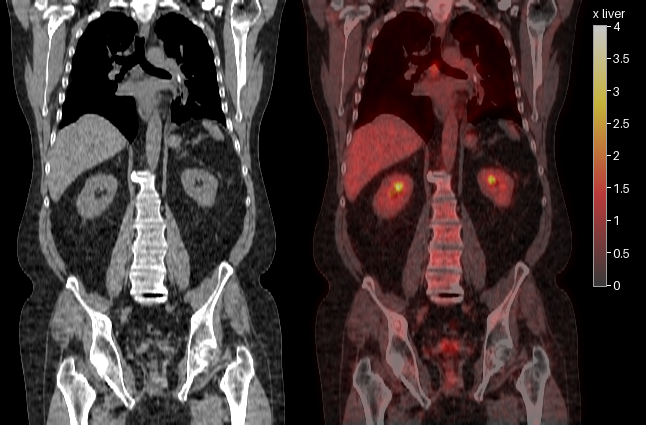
PET/CT with FDG, coronal slice; left: CT; right: fused PET/CT.
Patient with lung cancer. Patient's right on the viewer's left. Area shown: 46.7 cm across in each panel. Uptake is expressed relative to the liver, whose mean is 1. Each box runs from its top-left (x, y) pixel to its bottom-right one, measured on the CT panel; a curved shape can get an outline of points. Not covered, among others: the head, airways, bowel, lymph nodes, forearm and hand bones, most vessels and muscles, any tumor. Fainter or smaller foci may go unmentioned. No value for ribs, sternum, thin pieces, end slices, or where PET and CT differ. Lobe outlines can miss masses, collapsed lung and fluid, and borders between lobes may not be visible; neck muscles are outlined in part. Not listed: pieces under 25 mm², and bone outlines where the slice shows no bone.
The plane lies in the middle of the trunk.
On this slice:
Right adrenal gland: (118, 156) to (120, 161)
Left kidney: (181, 169) to (217, 205); mean uptake 1.1 times the liver's
Right kidney: (77, 175) to (116, 218); mean uptake 1.1 times the liver's
Liver: (48, 112) to (126, 202); here 1.1 times the whole liver's mean
Left lower lobe: (171, 78) to (225, 124); mean uptake 0.3 times the liver's
Right lower lobe: (60, 78) to (137, 140); mean uptake 0.3 times the liver's
Right middle lobe: (77, 72) to (107, 77)
Left upper lobe: (156, 12) to (216, 80); mean uptake 0.3 times the liver's
Right upper lobe: (72, 12) to (136, 77); mean uptake 0.3 times the liver's
Spleen: (203, 122) to (223, 140)
Stomach: (168, 134) to (180, 149)
Left atrium: (127, 81) to (155, 105); mean uptake 0.7 times the liver's
Aorta: (145, 109) to (161, 171) and (147, 47) to (163, 65); mean uptake 0.7 times the liver's
Portal and splenic vein: (192, 134) to (200, 146)
Pulmonary artery: (160, 59) to (177, 71)
Left gluteus medius: (222, 275) to (248, 340); mean uptake 0.3 times the liver's
Right gluteus medius: (52, 291) to (80, 365); mean uptake 0.3 times the liver's
Left gluteus minimus: (212, 300) to (226, 343)
Right gluteus minimus: (81, 316) to (91, 355); mean uptake 0.4 times the liver's
Left psoas: (165, 209) to (188, 286); mean uptake 0.3 times the liver's
Left iliopsoas: (190, 272) to (217, 311); mean uptake 0.3 times the liver's
Right psoas: (107, 206) to (132, 293); mean uptake 0.3 times the liver's
Right iliopsoas: (83, 291) to (109, 315); mean uptake 0.3 times the liver's
Left ilium, acetabulum and ischium: outline (221, 262) (228, 262) (232, 269) (232, 274) (229, 275) (221, 287) (219, 296) (213, 306) (211, 324) (216, 346) (208, 350) (208, 365) (194, 375) (189, 384) (186, 399) (183, 399) (182, 402) (179, 399) (178, 391) (179, 387) (185, 384) (187, 380) (187, 353) (191, 319) (216, 290); mean uptake 0.3 times the liver's
Right ilium, acetabulum and ischium: outline (68, 278) (75, 278) (82, 299) (88, 303) (90, 308) (96, 309) (97, 312) (101, 312) (102, 316) (106, 316) (109, 319) (110, 336) (118, 353) (124, 390) (134, 400) (131, 408) (125, 405) (120, 396) (117, 396) (108, 381) (104, 377) (100, 377) (94, 362) (91, 361) (92, 322) (86, 309) (76, 299) (75, 294) (69, 290) (69, 287) (66, 286); mean uptake 0.4 times the liver's
Sacrum: (135, 297) to (164, 302)
Left clavicle: (203, 0) to (213, 8)
Right clavicle: (64, 0) to (76, 2)
Left femur: (221, 347) to (253, 424) and (200, 344) to (216, 361); mean uptake 0.1 times the liver's
Right femur: (57, 359) to (94, 424); mean uptake 0.2 times the liver's
Left humerus: (231, 0) to (260, 27); mean uptake 0.1 times the liver's
Right humerus: (35, 0) to (47, 11)
Left scapula: (231, 19) to (248, 121) and (215, 6) to (221, 15); mean uptake 0.3 times the liver's
Right scapula: outline (66, 3) (72, 3) (73, 11) (71, 18) (65, 18) (64, 21) (61, 21) (59, 27) (57, 27) (56, 30) (53, 31) (51, 37) (51, 40) (49, 44) (49, 55) (47, 59) (47, 83) (48, 86) (46, 87) (45, 91) (45, 102) (47, 111) (46, 115) (43, 115) (42, 109) (44, 105) (45, 87) (46, 86) (46, 62) (49, 49) (48, 22) (46, 21) (45, 18) (43, 18) (43, 16) (44, 12) (46, 11) (46, 9) (49, 9) (50, 6) (59, 6) (59, 8) (62, 9) (63, 6) (66, 5); mean uptake 0.3 times the liver's
Vertebrae (parts of 8 levels): (132, 0) to (154, 11) and (138, 12) to (150, 21) and (141, 172) to (150, 177) and (138, 178) to (159, 199) and (135, 200) to (161, 221) and (134, 225) to (166, 246) and (131, 250) to (165, 268) and (130, 272) to (165, 293); mean uptake 0.9 times the liver's
Right ribs: (110, 0) to (123, 5) and (89, 12) to (99, 21) and (76, 31) to (81, 36) and (70, 47) to (73, 55) and (66, 62) to (70, 71) and (62, 78) to (67, 86) and (59, 94) to (63, 102) and (56, 112) to (60, 121) and (50, 134) to (54, 143) and (45, 162) to (49, 171) and (44, 197) to (48, 205)
Left ribs: (161, 0) to (178, 11) and (193, 19) to (202, 27) and (209, 41) to (213, 46) and (214, 59) to (219, 65) and (217, 75) to (221, 80) and (220, 87) to (224, 96) and (222, 103) to (227, 111) and (227, 119) to (232, 130) and (235, 141) to (239, 152) and (243, 166) to (246, 174) and (247, 197) to (249, 205)
Increased uptake in or close to the left kidney lies at (192, 175) to (198, 183); peak uptake 3.1 times the liver's mean. On PET there is increased uptake at (98, 181) to (106, 193), in or next to the right kidney (peak uptake 3.4 times the liver's mean).
Focal uptake in the chest, near the midline, at (135, 62) to (141, 71): peak uptake 1.7 times the liver's mean.